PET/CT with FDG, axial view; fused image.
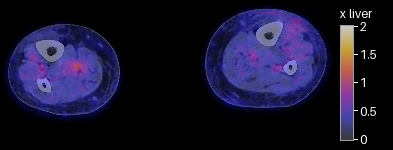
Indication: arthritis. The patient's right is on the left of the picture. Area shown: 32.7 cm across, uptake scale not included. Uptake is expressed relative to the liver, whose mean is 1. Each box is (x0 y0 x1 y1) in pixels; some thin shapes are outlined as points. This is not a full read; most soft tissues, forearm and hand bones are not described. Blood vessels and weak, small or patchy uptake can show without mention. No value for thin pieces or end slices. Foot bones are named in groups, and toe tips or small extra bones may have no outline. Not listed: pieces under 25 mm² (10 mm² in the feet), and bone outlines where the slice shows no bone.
The slice passes through the lower legs.
Left fibula: (284 59 297 74). The right fibula is at (37 78 51 92). Left tibia (256 21 283 46): mean uptake 0.1 times the liver's. The right tibia is at (35 39 63 61), mean uptake 0.1 times the liver's.